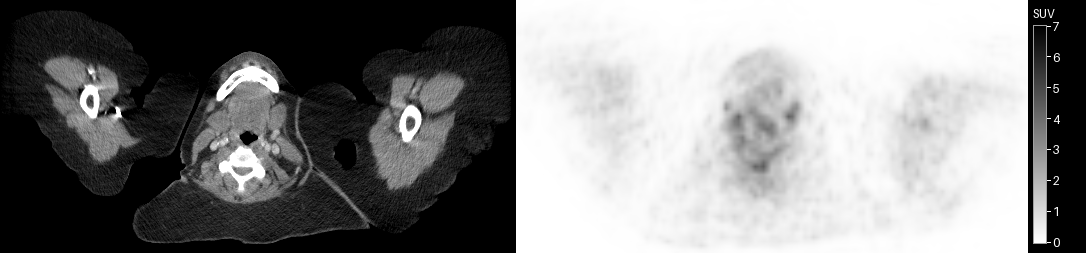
PET/CT with FDG, transverse slice; CT on the left, PET in inverted gray scale on the right.
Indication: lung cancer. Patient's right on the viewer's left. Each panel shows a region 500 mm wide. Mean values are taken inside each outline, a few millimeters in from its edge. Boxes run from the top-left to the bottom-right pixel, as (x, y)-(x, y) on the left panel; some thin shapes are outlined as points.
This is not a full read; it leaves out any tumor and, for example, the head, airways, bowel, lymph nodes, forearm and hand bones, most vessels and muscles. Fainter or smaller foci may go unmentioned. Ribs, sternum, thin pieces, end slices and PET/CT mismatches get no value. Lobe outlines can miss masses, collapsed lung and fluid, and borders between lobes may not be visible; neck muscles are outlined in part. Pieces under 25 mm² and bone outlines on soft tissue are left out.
Level of the middle cervical spine.
| Structure | Location | Uptake |
|---|---|---|
| left humerus | (399, 105)-(420, 141) | SUVmean 1.6 |
| right humerus | (80, 85)-(98, 118) | SUVmean 1.1 |
| cervical vertebrae (parts of two levels) | (235, 147)-(251, 154) and outline (232, 153) (240, 162) (247, 161) (253, 153) (257, 159) (256, 164) (263, 169) (262, 177) (251, 175) (243, 182) (242, 191) (238, 191) (240, 184) (234, 175) (220, 169) (221, 162) (231, 161) | - |